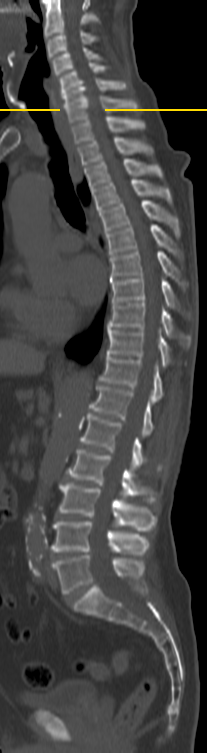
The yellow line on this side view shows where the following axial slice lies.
The slice is at C7.
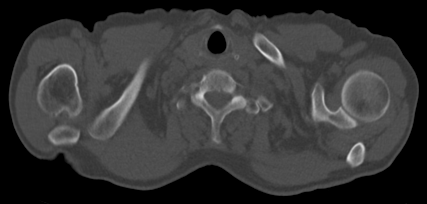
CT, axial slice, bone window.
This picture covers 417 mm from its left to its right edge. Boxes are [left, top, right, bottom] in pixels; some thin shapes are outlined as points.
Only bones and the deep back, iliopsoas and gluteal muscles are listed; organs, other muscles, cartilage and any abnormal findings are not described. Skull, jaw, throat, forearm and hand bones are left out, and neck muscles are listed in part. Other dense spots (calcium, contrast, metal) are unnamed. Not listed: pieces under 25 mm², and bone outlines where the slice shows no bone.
[{"structure": "C7 vertebra", "location": "outline 212,70 230,74 238,84 234,85 233,93 208,90 202,96 205,101 215,110 227,105 235,96 244,102 244,107 225,114 219,125 219,142 212,139 211,117 201,105 192,102 190,93 180,90 183,85 198,83"}, {"structure": "part of T1", "location": "[240, 96, 259, 113] and [177, 100, 184, 107]"}, {"structure": "left 1st rib", "location": "[257, 96, 271, 110]"}, {"structure": "left clavicle", "location": "[252, 33, 285, 69]"}, {"structure": "right clavicle", "location": "outline 146,57 150,57 148,67 119,126 108,137 92,136 89,123 120,98"}, {"structure": "left humerus", "location": "[340, 69, 390, 123]"}, {"structure": "right humerus", "location": "[36, 63, 81, 119]"}, {"structure": "left scapula", "location": "[310, 86, 361, 129] and [346, 142, 366, 166]"}, {"structure": "right scapula", "location": "[49, 120, 79, 144]"}, {"structure": "left deep back muscles", "location": "[225, 113, 251, 146]"}, {"structure": "right deep back muscles", "location": "[180, 110, 207, 141]"}]